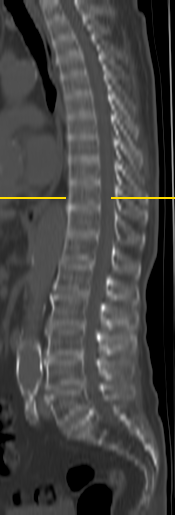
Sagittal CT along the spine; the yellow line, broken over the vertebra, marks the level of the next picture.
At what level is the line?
The line crosses the T10 vertebral body.
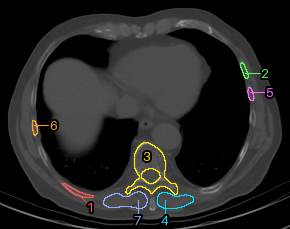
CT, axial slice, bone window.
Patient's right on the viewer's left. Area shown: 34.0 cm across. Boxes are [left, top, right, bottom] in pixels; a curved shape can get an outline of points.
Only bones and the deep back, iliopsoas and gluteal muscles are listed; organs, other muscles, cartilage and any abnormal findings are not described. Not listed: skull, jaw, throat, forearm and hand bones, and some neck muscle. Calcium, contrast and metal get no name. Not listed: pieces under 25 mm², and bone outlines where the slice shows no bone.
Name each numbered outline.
1: right 10th rib
2: left 6th rib
3: T10 vertebra
4: left deep back muscles
5: left 7th rib
6: right 8th rib
7: right deep back muscles
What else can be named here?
Part of T9: [150, 198, 154, 210]
Left 5th rib: [213, 32, 226, 42]
Left 8th rib: [250, 111, 254, 126]
Left 9th rib: [237, 143, 247, 165]
Left 10th rib: [198, 184, 221, 193]
Right 6th rib: [37, 47, 50, 70]
Right 7th rib: [31, 89, 35, 107]
Right 9th rib: [38, 147, 47, 166]
Sternum: [136, 28, 146, 37]